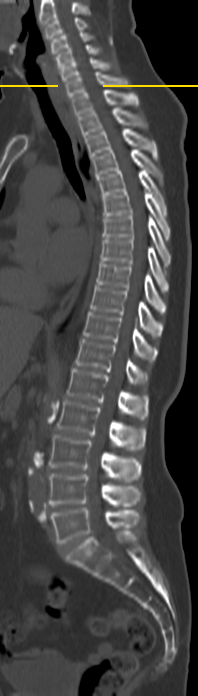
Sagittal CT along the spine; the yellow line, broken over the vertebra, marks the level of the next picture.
The slice is at C7.
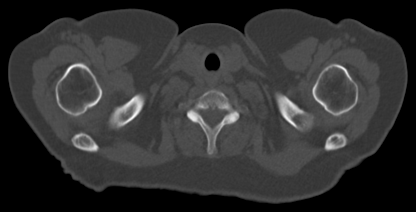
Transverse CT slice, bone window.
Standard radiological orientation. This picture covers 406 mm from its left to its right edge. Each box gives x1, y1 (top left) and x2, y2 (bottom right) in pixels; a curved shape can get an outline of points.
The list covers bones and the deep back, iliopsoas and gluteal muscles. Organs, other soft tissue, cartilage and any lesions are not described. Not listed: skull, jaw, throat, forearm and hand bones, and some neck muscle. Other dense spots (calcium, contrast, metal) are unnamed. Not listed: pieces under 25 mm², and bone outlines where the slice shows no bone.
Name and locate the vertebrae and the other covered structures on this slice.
Labeled structures:
- C7 vertebra: outline 208,91 224,94 234,111 236,105 247,108 247,113 239,111 235,121 219,129 215,137 216,150 212,153 207,151 208,139 202,126 187,116 194,103 179,110 180,103 198,99
- Right clavicle: x1=107 y1=95 x2=143 y2=128
- Left humerus: x1=312 y1=63 x2=358 y2=116
- Right humerus: x1=56 y1=62 x2=102 y2=115
- Left scapula: x1=325 y1=132 x2=346 y2=150
- Right scapula: x1=71 y1=132 x2=97 y2=151
- Left deep back muscles (part): x1=219 y1=126 x2=246 y2=153
- Right deep back muscles (part): x1=176 y1=125 x2=203 y2=151